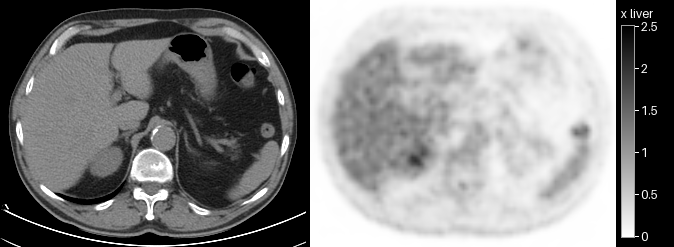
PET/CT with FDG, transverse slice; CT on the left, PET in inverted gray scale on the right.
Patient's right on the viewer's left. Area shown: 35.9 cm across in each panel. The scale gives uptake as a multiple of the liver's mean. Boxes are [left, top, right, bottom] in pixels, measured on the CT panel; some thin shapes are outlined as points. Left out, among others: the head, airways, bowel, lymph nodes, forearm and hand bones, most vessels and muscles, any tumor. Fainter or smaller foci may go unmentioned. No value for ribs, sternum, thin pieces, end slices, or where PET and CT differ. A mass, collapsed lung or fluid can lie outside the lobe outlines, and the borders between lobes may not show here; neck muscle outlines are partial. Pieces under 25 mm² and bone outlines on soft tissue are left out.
Abdomen.
On this slice:
- Left adrenal gland: [184, 133, 193, 150]
- Right adrenal gland: [118, 131, 133, 143]
- Right kidney: [92, 147, 121, 176]; mean uptake 1.5 times the liver's
- Liver: [22, 37, 170, 190]; mean uptake on this slice 1.0 times the whole liver's mean
- Right lower lobe: [62, 188, 119, 203]
- Pancreas: [227, 140, 234, 144]
- Spleen: [229, 141, 278, 199]; mean uptake 0.9 times the liver's
- Stomach: [162, 33, 217, 99]; mean uptake 0.3 times the liver's
- Aorta: [150, 126, 175, 150]; mean uptake 0.8 times the liver's
- Inferior vena cava: [118, 118, 139, 130]
- Portal and splenic vein: [112, 90, 121, 102] and [208, 140, 222, 151]
- Left deep back muscles: [155, 201, 209, 227]; mean uptake 0.3 times the liver's
- Right deep back muscles: [88, 199, 144, 225]; mean uptake 0.3 times the liver's
- Vertebrae (parts of two levels): [131, 149, 170, 174] and [134, 187, 139, 195] and [161, 190, 166, 195] and outline 140,192 148,196 159,193 166,196 152,204 151,212 153,217 151,219 146,217 148,213 146,201 137,199 134,196
- Right ribs: [26, 77, 33, 93] and [16, 122, 21, 142] and [40, 185, 61, 200] and [95, 200, 113, 209]
- Left ribs: [259, 54, 269, 65] and [278, 91, 284, 104] and [281, 136, 288, 154] and [244, 188, 266, 204] and [189, 204, 209, 214]